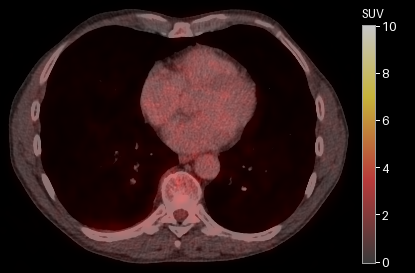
FDG PET/CT, axial slice; PET fused with CT.
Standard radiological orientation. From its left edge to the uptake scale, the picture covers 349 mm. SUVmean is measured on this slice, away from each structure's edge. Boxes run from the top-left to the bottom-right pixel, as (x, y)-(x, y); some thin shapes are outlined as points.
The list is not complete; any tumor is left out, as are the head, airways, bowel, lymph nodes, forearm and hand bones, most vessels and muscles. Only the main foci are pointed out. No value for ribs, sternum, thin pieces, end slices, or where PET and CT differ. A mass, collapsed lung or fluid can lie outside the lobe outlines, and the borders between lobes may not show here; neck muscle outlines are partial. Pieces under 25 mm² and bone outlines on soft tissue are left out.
Chest.
On this slice:
- Left lower lobe: (205, 107)-(315, 232); SUVmean 0.6
- Right lower lobe: (40, 104)-(178, 229); SUVmean 0.6
- Right middle lobe: (40, 27)-(193, 123); SUVmean 0.4
- Left upper lobe: (196, 25)-(313, 132); SUVmean 0.3
- Myocardium: outline (237, 71) (255, 79) (259, 87) (259, 106) (249, 126) (233, 137) (231, 130) (246, 104) (245, 90) (236, 87) (219, 95) (202, 90) (202, 85); SUVmean 1.4
- Left atrium: (165, 113)-(230, 152); SUVmean 1.8
- Right atrium: (137, 64)-(181, 129); SUVmean 1.7
- Left ventricle: (196, 88)-(245, 130); SUVmean 1.8
- Right ventricle: (173, 47)-(239, 90); SUVmean 1.6
- Aorta: (194, 155)-(219, 178); SUVmean 1.9
- Left deep back muscles: (183, 230)-(229, 252); SUVmean 0.8
- Right deep back muscles: (131, 230)-(173, 252); SUVmean 0.8
- Sternum: (168, 23)-(193, 37)
- Vertebrae (parts of two levels): (160, 171)-(201, 223) and (168, 224)-(193, 235) and (148, 225)-(158, 232); SUVmean 2.3
- Right ribs: (40, 53)-(58, 83) and (31, 102)-(38, 120) and (34, 136)-(41, 155) and (43, 175)-(55, 200) and outline (161, 204) (164, 213) (144, 232) (133, 237) (97, 240) (83, 231) (83, 228) (88, 228) (97, 233) (125, 232) (144, 222)
- Left ribs: (282, 39)-(309, 72) and (316, 98)-(322, 120) and (316, 138)-(322, 155) and (305, 173)-(315, 197) and outline (199, 206) (218, 226) (230, 232) (253, 235) (279, 227) (278, 231) (264, 240) (242, 240) (214, 234) (198, 216) (196, 211)